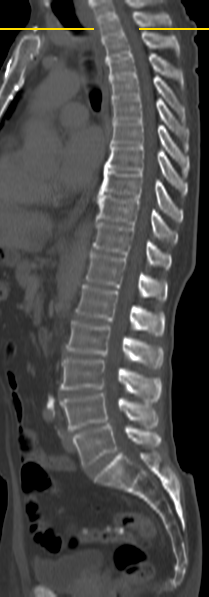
Sagittal CT along the spine; the yellow line, broken over the vertebra, marks the level of the next picture.
The line runs through the body of T2.
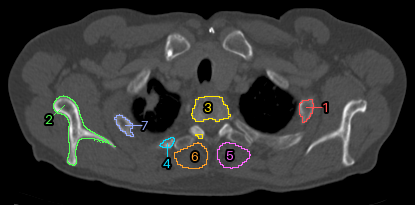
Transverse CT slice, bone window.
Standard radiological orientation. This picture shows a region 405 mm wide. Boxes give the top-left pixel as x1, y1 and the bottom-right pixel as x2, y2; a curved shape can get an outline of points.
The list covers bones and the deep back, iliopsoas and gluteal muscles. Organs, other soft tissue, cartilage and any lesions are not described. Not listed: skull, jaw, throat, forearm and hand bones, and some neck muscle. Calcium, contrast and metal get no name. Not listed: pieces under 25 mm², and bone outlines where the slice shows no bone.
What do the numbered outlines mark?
1: left 2nd rib
2: right scapula
3: T2 vertebra
4: right 3rd rib
5: left deep back muscles
6: right deep back muscles
7: right 2nd rib
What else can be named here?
Part of T3: x1=220 y1=124 x2=250 y2=147 and x1=174 y1=136 x2=193 y2=149 and x1=191 y1=127 x2=203 y2=135
Left 1st rib: x1=267 y1=69 x2=287 y2=88
Left 3rd rib: outline 231,117 260,134 281,137 293,136 299,132 301,138 292,145 276,148 262,138 252,140 236,126
Right 1st rib: x1=128 y1=69 x2=149 y2=93
Left clavicle: x1=222 y1=30 x2=253 y2=59
Right clavicle: x1=163 y1=32 x2=189 y2=60
Left scapula: outline 357,98 366,101 366,109 351,120 349,153 353,163 342,163 342,144 337,139 319,143 308,156 304,155 314,140 336,127 346,102